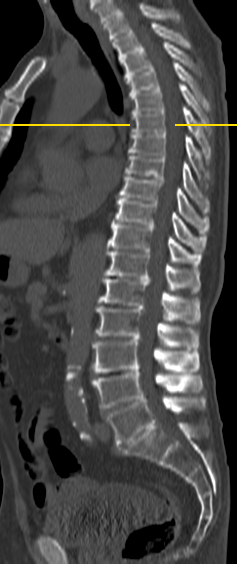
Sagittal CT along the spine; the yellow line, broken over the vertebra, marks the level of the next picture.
The slice is at T6.
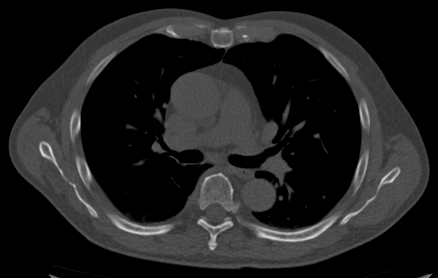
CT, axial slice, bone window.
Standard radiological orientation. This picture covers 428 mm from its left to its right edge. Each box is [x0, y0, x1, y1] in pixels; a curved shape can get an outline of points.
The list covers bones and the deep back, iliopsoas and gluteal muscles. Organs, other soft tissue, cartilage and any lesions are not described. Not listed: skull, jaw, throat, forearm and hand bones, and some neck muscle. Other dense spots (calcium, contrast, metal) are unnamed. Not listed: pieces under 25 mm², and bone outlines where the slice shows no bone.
| Structure | Location |
|---|---|
| part of T5 | [208, 241, 215, 249] |
| T6 vertebra | [199, 173, 232, 210] and [198, 219, 232, 240] |
| left 4th rib | [321, 48, 349, 80] |
| left 5th rib | [359, 101, 369, 130] |
| left 6th rib | [353, 153, 368, 194] |
| left 7th rib | outline 237,208 244,221 284,233 314,227 332,216 337,217 315,237 284,241 258,236 237,218 |
| right 3rd rib | [156, 27, 173, 35] |
| right 4th rib | [87, 53, 114, 83] |
| right 5th rib | [70, 111, 80, 143] |
| right 6th rib | [76, 158, 90, 189] |
| right 7th rib | [110, 215, 174, 234] |
| sternum | [211, 28, 233, 47] |
| left scapula | outline 395,167 399,168 399,173 394,180 382,185 371,201 341,224 346,214 358,210 374,195 382,177 |
| right scapula | outline 42,141 50,145 63,174 76,186 80,196 96,211 97,217 90,213 57,167 40,153 39,144 |
| left deep back muscles | [219, 230, 261, 252] |
| right deep back muscles | [168, 228, 207, 249] |